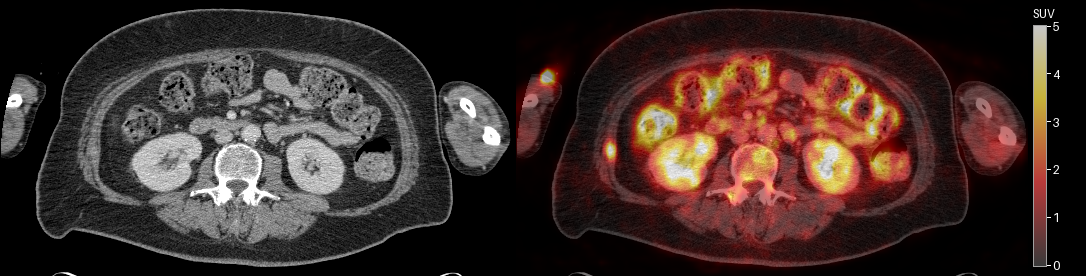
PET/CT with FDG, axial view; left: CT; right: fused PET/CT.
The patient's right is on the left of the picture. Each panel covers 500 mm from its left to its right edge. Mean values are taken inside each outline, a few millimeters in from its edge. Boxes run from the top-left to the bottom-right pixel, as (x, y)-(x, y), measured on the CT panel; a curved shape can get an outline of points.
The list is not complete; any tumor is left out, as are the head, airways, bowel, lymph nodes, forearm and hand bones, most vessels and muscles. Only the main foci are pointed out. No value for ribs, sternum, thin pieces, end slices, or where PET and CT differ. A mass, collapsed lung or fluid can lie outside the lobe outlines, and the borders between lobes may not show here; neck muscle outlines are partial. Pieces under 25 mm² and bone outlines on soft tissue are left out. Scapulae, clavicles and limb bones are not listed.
Abdomen.
[{"structure": "left kidney", "location": "(286, 138)-(344, 194)", "uptake": "SUVmean about 3.5"}, {"structure": "right kidney", "location": "(132, 133)-(200, 191)", "uptake": "SUVmean about 3.9"}, {"structure": "aorta", "location": "(241, 124)-(260, 141)", "uptake": "SUVmean about 1.8"}, {"structure": "inferior vena cava", "location": "(215, 130)-(231, 143)"}, {"structure": "left deep back muscles", "location": "(241, 201)-(307, 240)", "uptake": "SUVmean about 0.8"}, {"structure": "right deep back muscles", "location": "(163, 199)-(231, 235)", "uptake": "SUVmean about 0.8"}, {"structure": "left psoas", "location": "(263, 155)-(285, 191)", "uptake": "SUVmean about 1.0"}, {"structure": "right psoas", "location": "(198, 156)-(211, 186)", "uptake": "SUVmean about 1.2"}, {"structure": "vertebrae (parts of two levels)", "location": "outline (237, 144) (247, 145) (259, 156) (257, 189) (279, 198) (263, 197) (257, 204) (252, 203) (248, 195) (241, 194) (249, 186) (249, 182) (242, 178) (225, 182) (231, 192) (223, 194) (219, 203) (215, 203) (207, 192) (191, 195) (195, 190) (214, 188) (220, 183) (215, 171) (218, 153) and (223, 193)-(230, 201)", "uptake": "SUVmean about 2.5"}]
On PET there is increased uptake at (299, 144)-(323, 180), in or next to the left kidney (peak over SUV 5, where the scale ends). Increased uptake in or close to the right kidney lies at (146, 148)-(181, 184) and (178, 139)-(192, 156); brightest of these: peak over SUV 5, where the scale ends.
A focus of increased uptake lies at the level of the abdomen, 20 cm right of the midline, at (26, 70)-(36, 82); peak over SUV 5, where the scale ends.
There is increased uptake outside the named organs at (190, 88)-(202, 107), (324, 100)-(335, 114), (358, 103)-(366, 119), (337, 84)-(346, 94) and (352, 123)-(358, 135) (highest among them: peak over SUV 5, where the scale ends). Uptake is also increased at (123, 109)-(158, 138) (peak over SUV 5, where the scale ends).